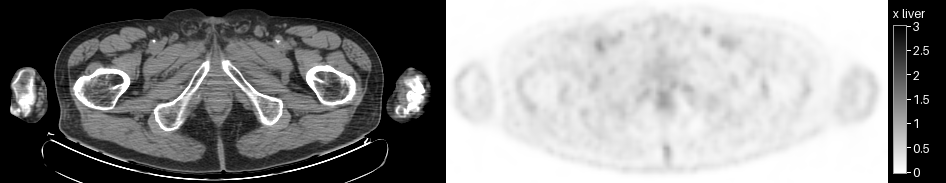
18F-FDG PET/CT, transverse slice; left: CT; right: PET, darker meaning more uptake.
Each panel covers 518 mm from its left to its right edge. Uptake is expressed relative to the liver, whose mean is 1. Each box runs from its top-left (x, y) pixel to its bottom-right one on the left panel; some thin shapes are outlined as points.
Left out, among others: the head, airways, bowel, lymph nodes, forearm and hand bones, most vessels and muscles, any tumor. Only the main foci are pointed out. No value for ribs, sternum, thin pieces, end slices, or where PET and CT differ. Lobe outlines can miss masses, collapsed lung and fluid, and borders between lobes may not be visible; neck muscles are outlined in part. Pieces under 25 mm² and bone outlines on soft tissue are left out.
Pelvis.
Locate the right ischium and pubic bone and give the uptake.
Outline (207, 60) (209, 68) (186, 101) (180, 115) (180, 124) (171, 131) (164, 130) (156, 121) (154, 109) (159, 104) (176, 99); mean uptake 0.5 times the liver's.
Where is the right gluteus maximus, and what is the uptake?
At (82, 112) to (202, 160); mean uptake 0.3 times the liver's.
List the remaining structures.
Left gluteus maximus: (239, 111) to (349, 156); mean uptake 0.2 times the liver's
Right iliopsoas: (116, 52) to (140, 70); mean uptake 0.4 times the liver's
Left iliopsoas: (296, 49) to (318, 65); mean uptake 0.4 times the liver's
Right femur: (73, 68) to (130, 110); mean uptake 0.2 times the liver's
Left ischium and pubic bone: outline (222, 60) (227, 60) (257, 92) (281, 100) (282, 112) (273, 124) (267, 125) (261, 121) (254, 104) (222, 68); mean uptake 0.5 times the liver's
Left femur: (306, 65) to (356, 106); mean uptake 0.2 times the liver's